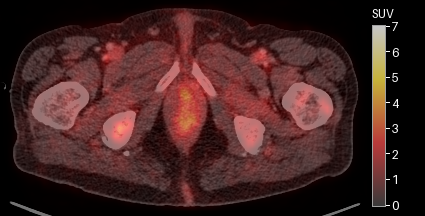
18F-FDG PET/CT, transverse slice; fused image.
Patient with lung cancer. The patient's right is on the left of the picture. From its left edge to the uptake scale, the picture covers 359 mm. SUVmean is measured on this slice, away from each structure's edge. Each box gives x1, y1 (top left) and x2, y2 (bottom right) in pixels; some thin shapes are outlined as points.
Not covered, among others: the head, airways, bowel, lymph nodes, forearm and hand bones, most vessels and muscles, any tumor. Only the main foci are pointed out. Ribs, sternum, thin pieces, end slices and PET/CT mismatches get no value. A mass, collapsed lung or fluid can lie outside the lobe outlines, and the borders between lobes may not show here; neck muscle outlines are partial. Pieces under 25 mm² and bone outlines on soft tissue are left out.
The slice passes through the pelvis.
Outlined structures:
Left gluteus maximus: x1=203 y1=134 x2=330 y2=190; SUVmean 0.7
Right gluteus maximus: x1=35 y1=131 x2=165 y2=188; SUVmean 0.7
Left iliopsoas: x1=272 y1=67 x2=296 y2=86; SUVmean 1.2
Right iliopsoas: x1=72 y1=60 x2=97 y2=82; SUVmean 1.0
Left ischium: x1=234 y1=117 x2=264 y2=154; SUVmean 1.6
Left pubic bone: outline 192,63 196,63 202,74 210,81 216,92 214,99 206,93 197,78 192,74
Right ischium: x1=103 y1=110 x2=134 y2=148; SUVmean 2.0
Right pubic bone: x1=155 y1=61 x2=179 y2=93
Left femur: x1=282 y1=82 x2=333 y2=129; SUVmean 1.3
Right femur: x1=32 y1=81 x2=88 y2=129; SUVmean 1.1